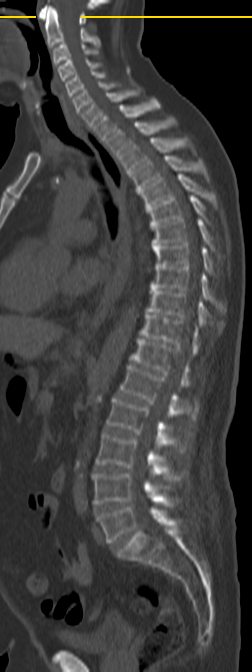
Sagittal CT along the spine; the yellow line, broken over the vertebra, marks the level of the next picture.
Level: C1.
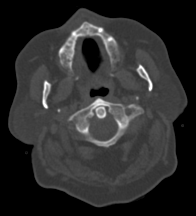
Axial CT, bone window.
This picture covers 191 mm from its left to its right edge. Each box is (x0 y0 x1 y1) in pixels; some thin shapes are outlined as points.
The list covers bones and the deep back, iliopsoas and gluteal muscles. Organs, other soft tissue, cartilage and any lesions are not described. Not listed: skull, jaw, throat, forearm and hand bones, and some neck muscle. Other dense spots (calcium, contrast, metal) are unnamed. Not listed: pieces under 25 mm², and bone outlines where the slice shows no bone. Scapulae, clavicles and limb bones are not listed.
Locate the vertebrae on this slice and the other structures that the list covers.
C1 at outline 97,99 125,106 136,105 144,111 128,122 124,133 113,144 97,145 86,139 91,137 105,142 118,131 118,123 107,105 98,104 91,109 93,115 88,117 87,133 77,130 74,123 68,121 74,112. Part of C2 at (95 106 105 118).